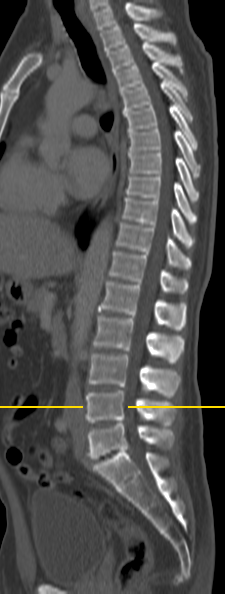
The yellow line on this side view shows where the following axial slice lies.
Level: L4.
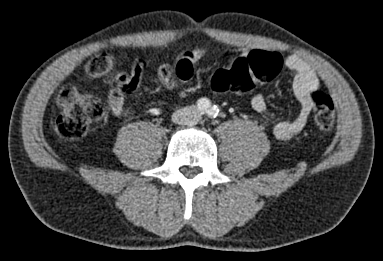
CT, axial slice, soft-tissue window.
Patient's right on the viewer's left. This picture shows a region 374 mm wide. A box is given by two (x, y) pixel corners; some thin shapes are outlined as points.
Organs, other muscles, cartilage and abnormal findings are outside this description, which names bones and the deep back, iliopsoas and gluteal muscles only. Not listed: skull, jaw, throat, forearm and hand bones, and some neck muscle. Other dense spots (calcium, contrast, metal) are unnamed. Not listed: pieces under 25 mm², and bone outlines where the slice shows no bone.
Anatomy:
- L4 vertebra: outline (187, 129) (205, 132) (212, 138) (215, 167) (219, 174) (228, 178) (223, 182) (209, 180) (199, 183) (192, 191) (188, 217) (184, 216) (186, 191) (178, 180) (169, 182) (144, 174) (166, 162) (173, 135)
- Left deep back muscles: (195, 183)-(260, 234)
- Right deep back muscles: (119, 181)-(183, 233)
- Left psoas: (218, 120)-(266, 171)
- Right psoas: (116, 121)-(165, 167)